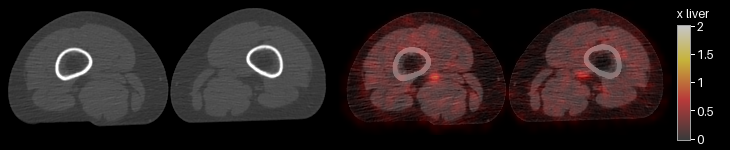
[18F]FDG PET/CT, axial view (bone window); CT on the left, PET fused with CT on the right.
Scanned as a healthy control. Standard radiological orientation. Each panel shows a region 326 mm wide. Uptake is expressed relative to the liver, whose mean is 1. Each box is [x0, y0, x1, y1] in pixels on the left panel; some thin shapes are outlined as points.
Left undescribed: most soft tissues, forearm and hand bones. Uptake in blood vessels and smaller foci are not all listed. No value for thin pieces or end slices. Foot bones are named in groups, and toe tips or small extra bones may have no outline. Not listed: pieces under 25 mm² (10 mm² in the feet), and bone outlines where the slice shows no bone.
The slice passes through the thighs.
Structures:
- Left femur: [246, 44, 283, 79]; mean uptake 0.1 times the liver's
- Right femur: [54, 46, 92, 81]; mean uptake 0.1 times the liver's